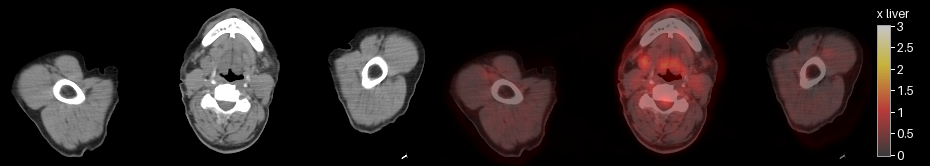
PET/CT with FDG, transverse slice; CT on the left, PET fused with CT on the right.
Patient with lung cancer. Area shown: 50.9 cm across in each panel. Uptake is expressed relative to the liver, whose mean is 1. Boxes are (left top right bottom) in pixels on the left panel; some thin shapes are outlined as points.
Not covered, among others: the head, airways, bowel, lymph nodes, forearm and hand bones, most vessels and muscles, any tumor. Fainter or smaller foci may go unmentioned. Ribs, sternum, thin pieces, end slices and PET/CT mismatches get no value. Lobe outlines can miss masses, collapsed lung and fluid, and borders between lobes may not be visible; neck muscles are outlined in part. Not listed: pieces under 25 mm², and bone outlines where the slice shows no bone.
Level of the middle cervical spine.
Left humerus, (363 56 387 87), mean uptake 0.3 times the liver's. Right humerus (53 79 83 103): mean uptake 0.2 times the liver's. Cervical vertebrae (parts of two levels): (216 84 237 100) and outline 238,93 237,99 239,101 246,99 249,104 245,111 234,110 224,114 218,112 213,106 203,107 201,104 202,99 208,94 217,106 226,112 235,106 237,101 234,99.